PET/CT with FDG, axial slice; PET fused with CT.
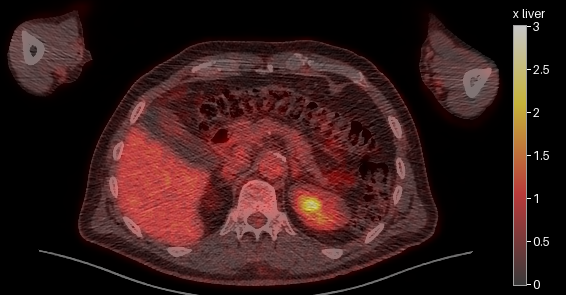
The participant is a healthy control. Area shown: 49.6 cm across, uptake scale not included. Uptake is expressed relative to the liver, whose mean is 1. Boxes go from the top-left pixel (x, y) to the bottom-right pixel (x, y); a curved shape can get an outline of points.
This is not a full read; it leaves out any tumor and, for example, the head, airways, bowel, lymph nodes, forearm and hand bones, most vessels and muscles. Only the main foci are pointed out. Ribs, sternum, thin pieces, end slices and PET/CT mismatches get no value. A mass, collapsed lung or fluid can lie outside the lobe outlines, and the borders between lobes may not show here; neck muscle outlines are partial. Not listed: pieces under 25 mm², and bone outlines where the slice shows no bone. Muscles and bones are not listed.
Abdominal level.
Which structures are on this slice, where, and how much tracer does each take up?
The left adrenal gland is at (292, 162) to (303, 177). Right adrenal gland: (216, 173) to (234, 184). Gallbladder (141, 104) to (206, 161): mean uptake 0.4 times the liver's. Left kidney, (290, 185) to (347, 229), mean uptake 1.3 times the liver's. Liver (116, 121) to (212, 244) and (164, 90) to (189, 101): mean uptake on this slice 1.0 times the whole liver's mean. Pancreas, outline (262, 119) (272, 119) (303, 132) (312, 145) (321, 174) (332, 189) (319, 184) (302, 168) (292, 145) (280, 134) (269, 131) (254, 141) (247, 140) (244, 136), mean uptake 0.6 times the liver's. Stomach: (229, 118) to (255, 135). Aorta (258, 150) to (286, 178): mean uptake 0.9 times the liver's. Inferior vena cava (222, 159) to (249, 174): mean uptake 0.8 times the liver's. The portal and splenic vein is at (232, 147) to (243, 154).
Increased uptake in or close to the left kidney lies at (305, 200) to (318, 209); peak uptake 2.6 times the liver's mean.